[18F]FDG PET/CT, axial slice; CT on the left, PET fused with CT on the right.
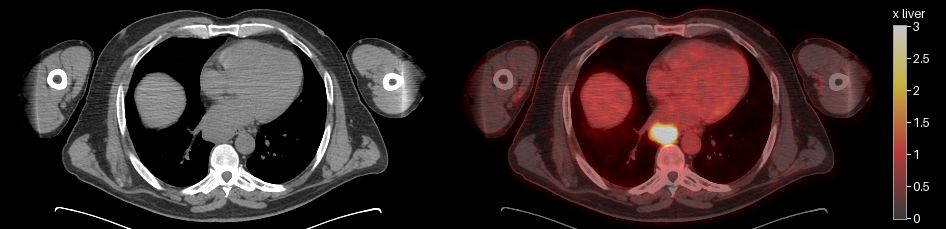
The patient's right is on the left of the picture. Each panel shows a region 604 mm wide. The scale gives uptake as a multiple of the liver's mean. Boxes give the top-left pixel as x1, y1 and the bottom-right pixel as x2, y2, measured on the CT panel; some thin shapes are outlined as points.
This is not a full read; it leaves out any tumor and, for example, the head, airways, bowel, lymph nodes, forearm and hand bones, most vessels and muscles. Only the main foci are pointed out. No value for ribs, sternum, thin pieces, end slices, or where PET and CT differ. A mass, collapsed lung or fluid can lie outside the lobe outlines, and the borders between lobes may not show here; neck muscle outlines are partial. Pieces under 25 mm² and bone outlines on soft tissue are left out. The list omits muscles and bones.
Lower chest and upper abdomen.
Liver, x1=135 y1=74 x2=184 y2=126, here 1.0 times the whole liver's mean. Left lower lobe, x1=246 y1=120 x2=323 y2=183, mean uptake 0.2 times the liver's. Right lower lobe x1=125 y1=93 x2=212 y2=186: mean uptake 0.3 times the liver's. Right middle lobe, x1=129 y1=37 x2=224 y2=103, mean uptake 0.2 times the liver's. Left upper lobe, x1=273 y1=47 x2=325 y2=125, mean uptake 0.2 times the liver's. Myocardium, outline 279,50 289,51 298,58 302,67 302,81 293,101 281,114 270,119 261,119 260,114 276,108 289,94 295,78 293,63 287,57 279,57 258,79 238,84 238,82 254,70 263,59, mean uptake 0.9 times the liver's. Left atrium x1=211 y1=95 x2=259 y2=136: mean uptake 0.9 times the liver's. The right atrium is at x1=199 y1=66 x2=232 y2=99, mean uptake 0.9 times the liver's. Left ventricle, x1=237 y1=58 x2=294 y2=113, mean uptake 0.9 times the liver's. Right ventricle, x1=220 y1=40 x2=278 y2=82, mean uptake 0.8 times the liver's. The aorta is at x1=235 y1=132 x2=254 y2=154, mean uptake 0.9 times the liver's.
There is a focus of increased uptake in the chest, near the midline, next to the left atrium and the right lower lobe (peak above 3 times the liver's mean, the top of the scale), at x1=203 y1=124 x2=231 y2=145.